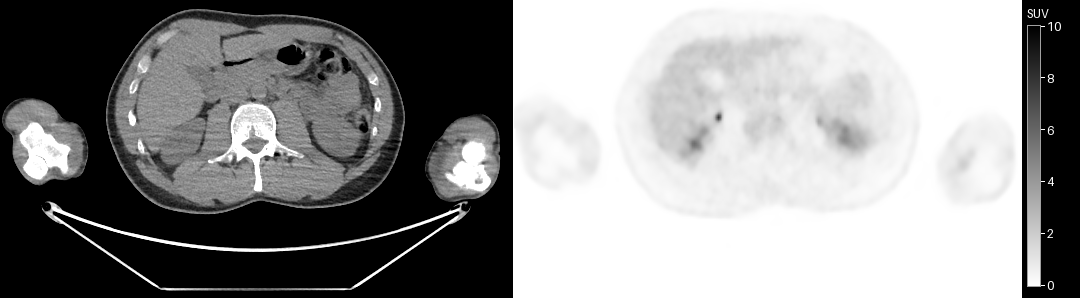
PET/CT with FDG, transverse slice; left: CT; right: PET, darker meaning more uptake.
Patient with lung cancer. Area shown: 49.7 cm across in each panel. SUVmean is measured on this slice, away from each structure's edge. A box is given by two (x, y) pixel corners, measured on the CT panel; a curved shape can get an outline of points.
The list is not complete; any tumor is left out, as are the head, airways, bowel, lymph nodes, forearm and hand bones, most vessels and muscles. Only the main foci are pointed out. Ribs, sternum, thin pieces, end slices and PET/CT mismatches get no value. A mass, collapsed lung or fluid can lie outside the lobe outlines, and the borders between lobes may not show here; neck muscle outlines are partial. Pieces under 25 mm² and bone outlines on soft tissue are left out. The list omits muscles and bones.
Abdominal level.
The gallbladder is at (189, 67)-(211, 86), SUVmean about 0.8. The left kidney is at (312, 118)-(359, 155), SUVmean about 3.1. Right kidney, (161, 124)-(202, 163), SUVmean about 3.3. The liver is at outline (203, 28) (211, 28) (219, 34) (220, 47) (224, 39) (246, 34) (282, 33) (291, 41) (276, 49) (261, 50) (243, 60) (224, 58) (220, 64) (208, 69) (189, 67) (188, 73) (202, 88) (202, 106) (193, 118) (172, 127) (159, 149) (151, 150) (138, 123) (138, 91) (157, 54) (172, 39) (178, 34), SUVmean about 1.9. Pancreas, (221, 64)-(268, 89), SUVmean about 1.2. Stomach, (268, 42)-(311, 73), SUVmean about 0.8. The aorta is at (251, 84)-(267, 98). Inferior vena cava (224, 88)-(247, 103): SUVmean about 1.5.
Increased uptake in or close to the left kidney lies at (327, 127)-(336, 143); peak SUV 4.6 in this picture. On PET there is increased uptake at (177, 138)-(187, 149) and (202, 113)-(208, 120), in or next to the right kidney (highest among them: peak SUV 7.9 in this picture).